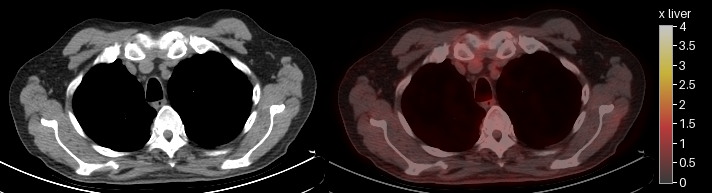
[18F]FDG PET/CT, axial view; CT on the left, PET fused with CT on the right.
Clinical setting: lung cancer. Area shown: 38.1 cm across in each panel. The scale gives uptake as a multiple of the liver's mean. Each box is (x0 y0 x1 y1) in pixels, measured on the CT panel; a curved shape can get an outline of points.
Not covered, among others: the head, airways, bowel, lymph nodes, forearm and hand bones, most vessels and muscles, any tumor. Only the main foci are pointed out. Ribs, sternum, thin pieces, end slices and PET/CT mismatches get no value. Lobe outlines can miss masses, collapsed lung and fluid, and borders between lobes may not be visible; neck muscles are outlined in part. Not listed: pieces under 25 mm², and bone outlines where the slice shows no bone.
Thoracic level.
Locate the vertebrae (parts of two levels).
At (155 106 179 127) and (148 120 185 154) and (170 161 175 166).
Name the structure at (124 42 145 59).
Right clavicle, about 0.5 x liver.
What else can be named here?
Right scapula: outline 42,119 56,121 60,141 77,158 98,164 112,160 117,165 104,165 85,174 78,173 77,161 58,142 54,129 43,124
Upper lobe of the left lung: (169 52 251 146); about 0.2 x liver
Right ribs: (94 53 112 65) and (67 76 80 94) and (70 114 83 135) and (148 129 157 143) and (94 146 123 156)
Left clavicle: (166 39 187 58); about 0.4 x liver
Sternum: (134 32 177 49)
Left paraspinal muscles: (175 148 195 164); about 0.3 x liver
Left scapula: outline 280,104 283,105 283,109 273,116 269,133 252,151 249,163 224,167 222,165 225,160 242,157 264,137 271,122 270,108 272,105
Right paraspinal muscles: (143 149 166 165); about 0.3 x liver
Left ribs: (203 43 217 53) and (232 59 250 73) and (253 86 259 103) and (244 112 255 132) and (180 126 185 137) and (208 152 223 155)
Upper lobe of the right lung: (74 60 155 150); about 0.2 x liver